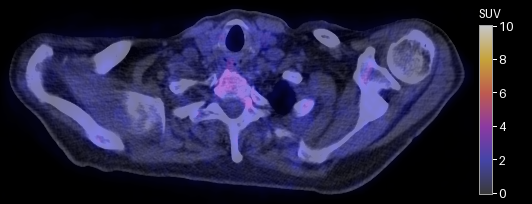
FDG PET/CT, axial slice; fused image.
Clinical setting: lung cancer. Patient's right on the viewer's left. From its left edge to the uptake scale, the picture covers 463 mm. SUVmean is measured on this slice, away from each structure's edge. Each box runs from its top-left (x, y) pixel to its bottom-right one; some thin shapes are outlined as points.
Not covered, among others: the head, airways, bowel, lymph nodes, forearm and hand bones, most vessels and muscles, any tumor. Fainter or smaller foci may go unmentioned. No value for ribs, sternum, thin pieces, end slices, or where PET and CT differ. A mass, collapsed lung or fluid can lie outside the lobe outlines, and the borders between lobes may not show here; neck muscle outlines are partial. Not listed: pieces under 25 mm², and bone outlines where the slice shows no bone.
Level of the thoracic inlet.
| Structure | Location | Uptake |
|---|---|---|
| left upper lobe | (270, 85) to (292, 110) | - |
| left thyroid lobe | (249, 41) to (259, 55) | - |
| left deep back muscles | (241, 124) to (268, 155) | SUVmean 1.1 |
| right deep back muscles | (192, 120) to (226, 150) | SUVmean 1.1 |
| left clavicle | (313, 29) to (339, 48) | SUVmean 0.9 |
| right clavicle | (81, 40) to (130, 73) | SUVmean 1.2 |
| left humerus | (386, 30) to (434, 83) | SUVmean 1.0 |
| left scapula | outline (370, 46) (374, 48) (375, 63) (385, 68) (399, 84) (399, 89) (385, 88) (380, 92) (388, 104) (387, 110) (343, 148) (322, 160) (301, 157) (297, 149) (301, 138) (307, 146) (310, 140) (313, 148) (323, 148) (354, 126) (361, 94) (354, 74) (359, 57) | SUVmean 1.8 |
| right scapula | outline (42, 45) (51, 49) (57, 62) (47, 73) (46, 90) (76, 105) (101, 126) (119, 134) (123, 148) (99, 145) (76, 120) (33, 92) (27, 68) and (115, 92) to (163, 137) | SUVmean 1.4 |
| vertebrae (parts of two levels) | (213, 71) to (249, 96) and outline (244, 97) (249, 97) (253, 107) (265, 110) (266, 115) (249, 121) (237, 131) (236, 146) (242, 158) (233, 161) (229, 127) (223, 120) (207, 118) (195, 123) (190, 116) (210, 104) (217, 104) (229, 119) (236, 119) (246, 107) | SUVmean 2.8 |
| right ribs | outline (213, 75) (215, 79) (213, 83) (192, 84) (181, 93) (174, 92) (170, 87) (171, 83) (181, 80) (201, 82) and (175, 102) to (203, 116) | - |
| left ribs | (282, 72) to (300, 83) and (252, 90) to (266, 104) and (293, 100) to (312, 114) and (277, 130) to (286, 135) | - |